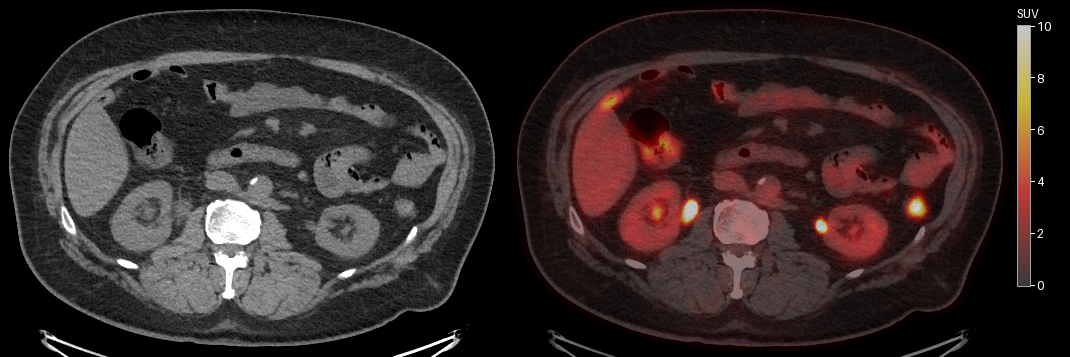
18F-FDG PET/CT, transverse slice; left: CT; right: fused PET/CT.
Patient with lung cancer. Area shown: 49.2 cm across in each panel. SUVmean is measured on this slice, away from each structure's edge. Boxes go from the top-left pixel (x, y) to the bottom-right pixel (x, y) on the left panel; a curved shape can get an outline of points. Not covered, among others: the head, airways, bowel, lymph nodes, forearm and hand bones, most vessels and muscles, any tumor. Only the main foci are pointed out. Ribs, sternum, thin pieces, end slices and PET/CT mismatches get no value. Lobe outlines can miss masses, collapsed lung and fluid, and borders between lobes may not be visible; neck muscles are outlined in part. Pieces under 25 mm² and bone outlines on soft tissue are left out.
Abdomen.
Left kidney, (315, 204) to (379, 257), mean SUV 2.7. Right kidney, (111, 181) to (171, 251), mean SUV 2.7. Liver, (65, 101) to (128, 215), mean SUV 2.4 outside the focus. Aorta (248, 175) to (271, 198): mean SUV 1.9. The IVC is at (206, 170) to (234, 189), mean SUV 1.9. The left paraspinal muscles are at (236, 262) to (315, 315), mean SUV 0.5. Right paraspinal muscles (144, 264) to (222, 311): mean SUV 0.5. The left psoas muscle is at (261, 213) to (285, 250), mean SUV 0.5. Right psoas muscle (178, 211) to (202, 251): mean SUV 0.6. The vertebra is at (205, 201) to (259, 243) and (216, 256) to (244, 297), mean SUV 1.4. Right ribs at (61, 206) to (74, 233) and (117, 259) to (136, 268). The left ribs are at (407, 228) to (416, 241) and (339, 270) to (354, 277).
Increased uptake in or close to the left kidney lies at (307, 218) to (320, 233); peak above the display maximum of SUV 10. On PET there is increased uptake at (144, 204) to (154, 219) and (171, 199) to (190, 223), in or next to the right kidney (highest among them: peak above the display maximum of SUV 10).
There is a focus of increased uptake at the edge of the liver (SUV up to 6.6 here), at (93, 95) to (109, 109).
There is also increased uptake at (400, 196) to (418, 216) and (149, 136) to (166, 153) (brightest of these: peak above the display maximum of SUV 10), outside the named organs. Uptake is also increased at (135, 145) to (145, 157) (SUV up to 5.3 here).